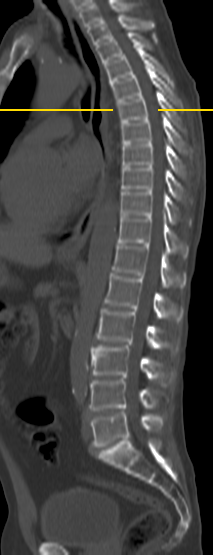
The yellow line on this side view shows where the following axial slice lies.
The line runs through the body of T6.
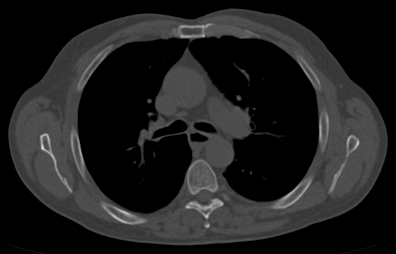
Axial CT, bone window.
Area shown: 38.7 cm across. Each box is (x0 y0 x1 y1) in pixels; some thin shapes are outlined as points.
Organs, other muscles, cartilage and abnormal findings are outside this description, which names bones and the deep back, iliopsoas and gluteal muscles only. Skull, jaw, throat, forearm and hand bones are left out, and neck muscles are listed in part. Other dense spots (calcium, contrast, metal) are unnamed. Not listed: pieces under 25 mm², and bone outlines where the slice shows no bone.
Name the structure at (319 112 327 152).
Left 5th rib.
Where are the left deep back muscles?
At (213 209 247 228).
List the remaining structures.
Right 6th rib: (102 203 147 223)
Left 4th rib: (297 58 319 89)
Right 5th rib: (71 130 85 180)
T6 vertebra: (187 159 216 194) and (185 199 222 217)
Right deep back muscles: (167 212 201 232)
Right scapula: outline 44,133 49,136 57,168 66,180 70,191 59,178 52,158 40,147 40,136
Left scapula: outline 350,135 355,136 359,143 348,155 334,187 329,191 333,177 345,159 346,141
Right 4th rib: outline 110,46 102,60 90,73 82,88 77,91 83,72 99,53
Left 6th rib: outline 308,178 310,178 309,185 295,202 284,208 271,208 280,198 292,192 300,182
Sternum: (176 24 208 37)